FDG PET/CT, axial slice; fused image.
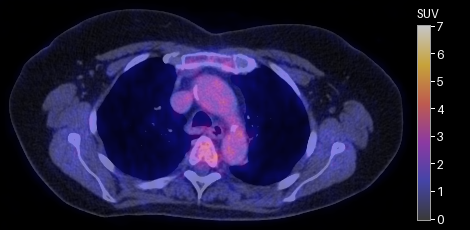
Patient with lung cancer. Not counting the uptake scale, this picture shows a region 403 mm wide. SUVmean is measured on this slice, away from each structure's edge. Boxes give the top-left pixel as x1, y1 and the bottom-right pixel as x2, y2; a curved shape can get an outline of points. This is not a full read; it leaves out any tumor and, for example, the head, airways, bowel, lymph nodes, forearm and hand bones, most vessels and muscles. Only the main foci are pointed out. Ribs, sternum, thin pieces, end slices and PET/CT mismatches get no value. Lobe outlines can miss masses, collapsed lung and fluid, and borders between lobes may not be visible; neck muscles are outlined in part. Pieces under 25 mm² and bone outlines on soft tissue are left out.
The slice passes through the chest.
[{"structure": "left lower lobe", "location": "x1=230 y1=155 x2=291 y2=184", "uptake": "SUVmean about 0.8"}, {"structure": "right lower lobe", "location": "x1=156 y1=166 x2=174 y2=176"}, {"structure": "left upper lobe", "location": "x1=233 y1=68 x2=308 y2=165", "uptake": "SUVmean about 0.7"}, {"structure": "right upper lobe", "location": "x1=96 y1=59 x2=192 y2=178", "uptake": "SUVmean about 0.7"}, {"structure": "aorta", "location": "x1=195 y1=75 x2=248 y2=164", "uptake": "SUVmean about 2.6"}, {"structure": "left deep back muscles", "location": "x1=204 y1=183 x2=237 y2=204", "uptake": "SUVmean about 1.0"}, {"structure": "right deep back muscles", "location": "x1=166 y1=182 x2=194 y2=201", "uptake": "SUVmean about 1.1"}, {"structure": "left scapula", "location": "outline 336,142 343,144 343,150 332,157 319,175 302,184 293,199 287,200 286,198 300,184 325,166 330,157 332,146"}, {"structure": "right scapula", "location": "outline 71,133 79,135 80,156 99,179 111,200 103,197 98,181 80,161 76,148 68,140"}, {"structure": "sternum", "location": "x1=181 y1=52 x2=234 y2=69"}, {"structure": "vertebra", "location": "x1=190 y1=137 x2=217 y2=167 and outline 186,171 194,172 198,177 205,177 215,172 219,174 219,178 210,182 198,198 195,186 184,175", "uptake": "SUVmean about 2.8"}, {"structure": "right ribs", "location": "x1=163 y1=54 x2=169 y2=62 and x1=124 y1=54 x2=148 y2=70 and x1=90 y1=111 x2=95 y2=133 and x1=99 y1=154 x2=112 y2=171 and x1=141 y1=177 x2=173 y2=187"}, {"structure": "left ribs", "location": "x1=246 y1=57 x2=255 y2=70 and x1=270 y1=63 x2=299 y2=94 and x1=306 y1=132 x2=316 y2=156 and x1=278 y1=174 x2=297 y2=188"}]